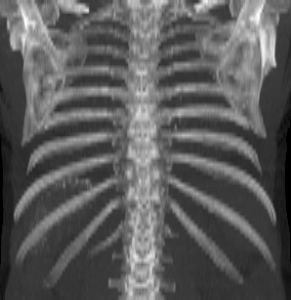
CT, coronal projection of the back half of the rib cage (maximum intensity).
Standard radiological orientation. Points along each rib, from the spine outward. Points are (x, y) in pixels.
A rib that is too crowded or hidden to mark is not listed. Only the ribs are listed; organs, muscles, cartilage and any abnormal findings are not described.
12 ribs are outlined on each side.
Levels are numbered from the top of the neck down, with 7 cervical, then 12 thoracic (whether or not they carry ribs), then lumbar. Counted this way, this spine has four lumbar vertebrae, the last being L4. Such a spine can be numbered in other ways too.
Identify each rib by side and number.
Right 1st rib: (116, 8)
Left 1st rib: (174, 7) (196, 9)
Right 2nd rib: (115, 17) (75, 26)
Left 2nd rib: (175, 17) (216, 23)
Right 3rd rib: (116, 32) (95, 31)
Left 3rd rib: (173, 31) (195, 28)
Right 4th rib: (115, 51) (94, 49)
Left 4th rib: (173, 49) (194, 46)
Right 5th rib: (113, 71) (92, 70) (71, 72)
Left 5th rib: (172, 70) (193, 64)
Right 6th rib: (113, 92) (92, 89) (71, 93)
Left 6th rib: (171, 89) (192, 89) (213, 89)
Right 7th rib: (113, 114) (92, 114) (71, 118)
Left 7th rib: (171, 114) (192, 110) (213, 112)
Right 8th rib: (112, 136) (92, 139) (71, 143)
Left 8th rib: (171, 134) (192, 135) (213, 140)
Right 9th rib: (113, 159) (93, 163) (72, 171)
Left 9th rib: (172, 157) (193, 160) (214, 168)
Right 10th rib: (114, 180) (94, 192) (73, 203)
Left 10th rib: (172, 180) (194, 194) (215, 205)
Right 11th rib: (115, 201) (94, 226) (71, 249)
Left 11th rib: (173, 205) (193, 230) (213, 250)
Right 12th rib: (114, 235) (92, 252)
Left 12th rib: (172, 233)